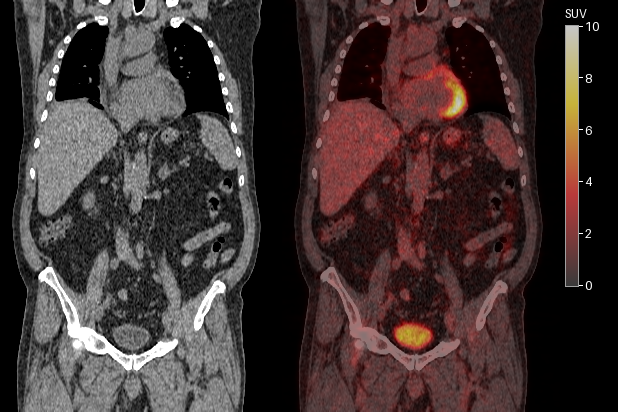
PET/CT with FDG, coronal view; CT on the left, PET fused with CT on the right.
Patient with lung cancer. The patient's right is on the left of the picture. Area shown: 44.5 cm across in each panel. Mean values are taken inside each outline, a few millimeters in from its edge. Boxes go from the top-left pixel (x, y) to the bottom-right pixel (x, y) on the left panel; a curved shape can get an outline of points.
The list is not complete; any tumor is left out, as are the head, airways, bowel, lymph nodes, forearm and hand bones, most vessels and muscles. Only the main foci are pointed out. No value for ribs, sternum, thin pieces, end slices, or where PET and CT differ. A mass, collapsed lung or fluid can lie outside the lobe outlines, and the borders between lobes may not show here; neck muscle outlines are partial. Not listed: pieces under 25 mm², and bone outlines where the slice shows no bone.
The plane lies in the middle of the trunk.
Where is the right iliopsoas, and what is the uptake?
Outline (101, 253) (106, 255) (103, 286) (96, 305) (94, 319) (89, 327) (85, 327) (82, 325) (73, 303) (60, 286) (59, 279) (69, 288) (83, 294) (94, 262) and (59, 352) to (74, 377); SUVmean 0.9.
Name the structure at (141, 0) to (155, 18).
Left thyroid lobe, SUVmean 0.9.
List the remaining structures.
Left common iliac vein: (124, 249) to (138, 269)
Urinary bladder: (113, 324) to (148, 349); peak SUV 7.2 in this picture
Left ventricle: (161, 92) to (170, 113)
Pulmonary artery: (122, 54) to (155, 74); SUVmean 1.6
Right thyroid lobe: (121, 0) to (132, 18); SUVmean 1.2
Right common iliac vein: (116, 249) to (126, 257)
Left gluteus medius: (219, 316) to (223, 325)
Right iliac artery: (110, 258) to (119, 269) and (102, 298) to (109, 306)
Left ilium: outline (214, 281) (221, 281) (225, 287) (223, 291) (214, 294) (209, 302) (207, 312) (202, 316) (200, 327) (197, 330) (193, 329) (196, 313) (207, 299); SUVmean 1.1
Right ribs: (96, 17) to (106, 23) and (78, 22) to (84, 29) and (64, 37) to (69, 42) and (58, 51) to (62, 57) and (54, 66) to (58, 72) and (49, 79) to (54, 85) and (46, 92) to (51, 100) and (42, 110) to (46, 121) and (34, 139) to (37, 147) and (30, 169) to (33, 177)
Left ribs: (171, 17) to (183, 27) and (193, 26) to (200, 31) and (208, 41) to (211, 48) and (214, 56) to (218, 63) and (219, 73) to (223, 80) and (222, 88) to (226, 95) and (226, 103) to (231, 111) and (231, 124) to (235, 132) and (236, 146) to (239, 154) and (240, 174) to (242, 184)
Left iliopsoas: (161, 262) to (209, 374); SUVmean 1.0
Right clavicle: (98, 0) to (109, 5)
Stomach: (161, 127) to (178, 143); SUVmean 2.1
Right adrenal gland: (113, 154) to (115, 158)
Right gluteus minimus: (46, 287) to (60, 329); SUVmean 0.8
Right femur: (72, 337) to (81, 349)
Right kidney: (82, 191) to (94, 209)
Left pubic bone: outline (174, 339) (176, 339) (174, 347) (162, 355) (146, 360) (140, 368) (134, 370) (134, 354) (136, 356) (146, 350) (150, 350) (159, 341) (167, 343); SUVmean 1.1
Left atrium: (121, 77) to (165, 117); SUVmean 1.7
Liver: (37, 101) to (117, 214); SUVmean 2.0
Right ilium, acetabulum and pubic bone: outline (47, 266) (51, 266) (59, 286) (72, 303) (78, 325) (95, 331) (110, 345) (114, 346) (116, 350) (131, 356) (131, 368) (129, 370) (126, 370) (109, 353) (90, 351) (77, 336) (69, 334) (67, 318) (57, 292) (47, 282) (38, 278) (38, 273) (42, 272); SUVmean 1.1
Right gluteus medius: (33, 292) to (47, 330); SUVmean 0.7
Spleen: (196, 114) to (235, 169); SUVmean 1.5
Aorta: (130, 150) to (147, 212) and (123, 30) to (153, 57); SUVmean 1.6
Left gluteus minimus: (207, 298) to (220, 329); SUVmean 0.9
Right middle lobe: (55, 71) to (99, 102); SUVmean 0.6
Left iliac artery: (152, 273) to (161, 282)
Left clavicle: (166, 0) to (177, 6)
Right external iliac vein: (96, 305) to (103, 319)
Right lower lobe: (88, 99) to (101, 108)
Right atrium: (112, 103) to (127, 117)
Right upper lobe: (60, 24) to (107, 72); SUVmean 0.5
Myocardium: (161, 84) to (183, 119); SUVmean 7.9
Left external iliac artery: (167, 305) to (169, 315)
Left adrenal gland: (158, 159) to (174, 179)
Left external iliac or femoral vein: (162, 311) to (170, 332); SUVmean 1.7
Left common iliac artery: (135, 242) to (143, 257)
Left lower lobe: (184, 101) to (227, 119); SUVmean 0.1
Left upper lobe: (163, 24) to (222, 108); SUVmean 0.5
Inferior vena cava: (116, 227) to (128, 248) and (116, 114) to (136, 130); SUVmean 1.6
There is a focus of increased uptake in the chest, left of the midline, next to the left upper lobe (peak SUV 4.1 in this picture), at (155, 66) to (170, 76).